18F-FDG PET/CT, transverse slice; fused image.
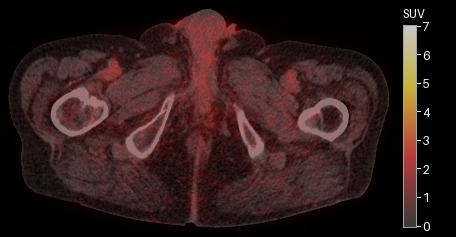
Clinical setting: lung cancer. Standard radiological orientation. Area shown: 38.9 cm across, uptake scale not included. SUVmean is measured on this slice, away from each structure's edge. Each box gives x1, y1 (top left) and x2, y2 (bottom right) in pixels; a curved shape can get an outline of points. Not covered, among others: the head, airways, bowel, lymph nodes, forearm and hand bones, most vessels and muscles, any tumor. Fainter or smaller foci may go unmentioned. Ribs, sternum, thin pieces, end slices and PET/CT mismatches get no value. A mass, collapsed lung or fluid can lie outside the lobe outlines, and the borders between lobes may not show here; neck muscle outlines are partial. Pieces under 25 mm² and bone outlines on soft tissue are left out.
Pelvis.
[{"structure": "left gluteus maximus", "location": "x1=219 y1=152 x2=341 y2=211", "uptake": "SUVmean about 0.6"}, {"structure": "right gluteus maximus", "location": "x1=57 y1=148 x2=165 y2=208", "uptake": "SUVmean about 0.5"}, {"structure": "left inferior pubic (ischiopubic) ramus and ischium", "location": "x1=234 y1=104 x2=264 y2=157", "uptake": "SUVmean about 0.9"}, {"structure": "right inferior pubic (ischiopubic) ramus and ischium", "location": "outline 171,94 175,97 155,147 145,157 134,156 126,147 126,138 155,117 165,98", "uptake": "SUVmean about 0.8"}, {"structure": "left femur", "location": "x1=298 y1=98 x2=348 y2=140", "uptake": "SUVmean about 0.6"}, {"structure": "right femur", "location": "x1=51 y1=88 x2=107 y2=136", "uptake": "SUVmean about 0.8"}]